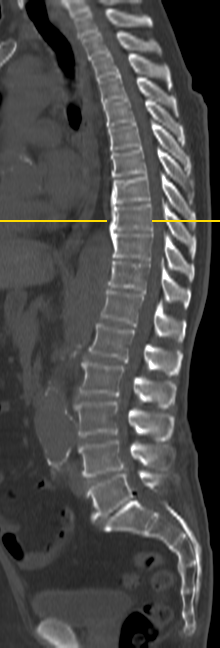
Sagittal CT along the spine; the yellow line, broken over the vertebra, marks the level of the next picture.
Level: T9.
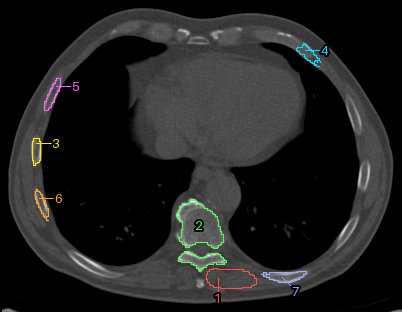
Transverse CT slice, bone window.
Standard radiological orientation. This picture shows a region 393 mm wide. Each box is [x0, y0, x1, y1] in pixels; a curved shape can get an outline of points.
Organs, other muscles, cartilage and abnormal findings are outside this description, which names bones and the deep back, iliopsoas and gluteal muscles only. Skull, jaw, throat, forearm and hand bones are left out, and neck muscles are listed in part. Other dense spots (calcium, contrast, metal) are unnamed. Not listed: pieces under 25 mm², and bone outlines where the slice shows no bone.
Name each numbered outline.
1: left deep back muscles
2: T9 vertebra
3: right 7th rib
4: left 5th rib
5: right 6th rib
6: right 8th rib
7: left 9th rib
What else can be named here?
Part of T8: [196, 279, 203, 287]
Left 6th rib: [346, 98, 360, 134]
Left 7th rib: [358, 161, 369, 191]
Left 8th rib: [334, 217, 357, 251]
Right 9th rib: outline 69,251 77,252 107,271 123,274 107,277 93,273 78,264 70,256
Sternum: [188, 37, 208, 44]
Right deep back muscles: [143, 265, 194, 287]